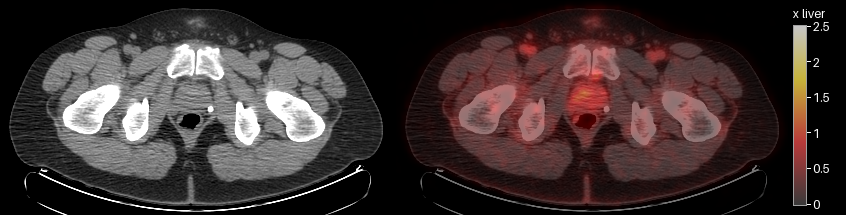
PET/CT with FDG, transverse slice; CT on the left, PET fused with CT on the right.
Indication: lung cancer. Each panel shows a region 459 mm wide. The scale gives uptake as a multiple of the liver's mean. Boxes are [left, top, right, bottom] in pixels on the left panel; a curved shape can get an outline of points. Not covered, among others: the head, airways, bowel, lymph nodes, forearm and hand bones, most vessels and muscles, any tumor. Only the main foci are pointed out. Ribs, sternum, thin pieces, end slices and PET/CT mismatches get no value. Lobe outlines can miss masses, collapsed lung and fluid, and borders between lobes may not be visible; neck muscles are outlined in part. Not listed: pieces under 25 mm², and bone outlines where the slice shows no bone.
The slice passes through the pelvis.
Left femoral artery: [260, 51, 268, 58]. Right femoral artery: [124, 45, 131, 52]. Left femoral vein: [250, 52, 260, 61]. The right femoral vein is at [132, 48, 138, 53]. Left gluteus maximus [210, 141, 313, 179]: mean uptake 0.2 times the liver's. The right gluteus maximus is at [64, 135, 173, 177], mean uptake 0.2 times the liver's. Left iliopsoas [271, 57, 296, 89]: mean uptake 0.2 times the liver's. Right iliopsoas [94, 49, 121, 77]: mean uptake 0.3 times the liver's. The left ischium is at [235, 102, 259, 144], mean uptake 0.4 times the liver's. The left pubic bone is at [196, 47, 223, 79], mean uptake 0.4 times the liver's. Right ischium [122, 99, 148, 140]: mean uptake 0.4 times the liver's. The right pubic bone is at [167, 45, 193, 78], mean uptake 0.5 times the liver's. The left femur is at [265, 87, 324, 141], mean uptake 0.3 times the liver's. Right femur, [63, 83, 121, 134], mean uptake 0.3 times the liver's.